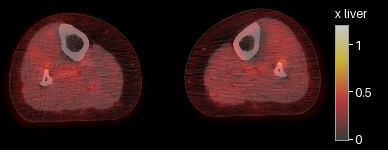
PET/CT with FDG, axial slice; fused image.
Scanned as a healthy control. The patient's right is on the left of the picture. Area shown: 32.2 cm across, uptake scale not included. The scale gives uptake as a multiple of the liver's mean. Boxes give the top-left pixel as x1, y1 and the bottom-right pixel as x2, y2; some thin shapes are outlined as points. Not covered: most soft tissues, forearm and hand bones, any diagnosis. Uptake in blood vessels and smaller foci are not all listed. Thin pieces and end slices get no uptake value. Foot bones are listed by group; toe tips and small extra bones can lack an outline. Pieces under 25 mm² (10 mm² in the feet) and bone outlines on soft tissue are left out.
The slice passes through the lower legs.
[{"structure": "left fibula", "location": "x1=274 y1=63 x2=285 y2=76"}, {"structure": "right fibula", "location": "x1=41 y1=70 x2=51 y2=85"}, {"structure": "left tibia", "location": "x1=233 y1=22 x2=260 y2=60", "uptake": "mean uptake 0.1 times the liver's"}, {"structure": "right tibia", "location": "x1=59 y1=23 x2=88 y2=61", "uptake": "mean uptake 0.1 times the liver's"}]